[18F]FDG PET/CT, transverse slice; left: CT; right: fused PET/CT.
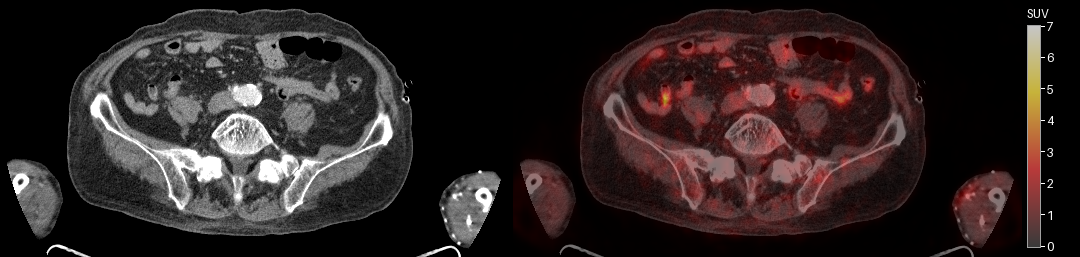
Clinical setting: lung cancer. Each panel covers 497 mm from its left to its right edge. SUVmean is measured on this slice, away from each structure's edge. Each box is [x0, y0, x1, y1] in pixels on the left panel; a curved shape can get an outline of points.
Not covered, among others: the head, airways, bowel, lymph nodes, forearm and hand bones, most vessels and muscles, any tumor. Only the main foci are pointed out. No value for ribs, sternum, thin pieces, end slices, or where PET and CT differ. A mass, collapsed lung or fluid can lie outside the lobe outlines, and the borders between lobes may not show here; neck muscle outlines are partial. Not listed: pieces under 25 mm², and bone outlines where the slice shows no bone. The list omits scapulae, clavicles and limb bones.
Pelvis.
[{"structure": "aorta", "location": "[244, 86, 260, 99]"}, {"structure": "left iliac artery", "location": "[244, 97, 257, 104]"}, {"structure": "right iliac artery", "location": "[231, 85, 243, 101]"}, {"structure": "left iliac vein", "location": "[228, 103, 236, 108]"}, {"structure": "right iliac vein", "location": "[208, 94, 227, 114]", "uptake": "mean SUV 1.3"}, {"structure": "left paraspinal muscles", "location": "[243, 188, 279, 221]", "uptake": "mean SUV 0.8"}, {"structure": "right paraspinal muscles", "location": "[191, 183, 230, 218]", "uptake": "mean SUV 0.7"}, {"structure": "right gluteus maximus", "location": "[151, 192, 166, 202]"}, {"structure": "left gluteus medius", "location": "outline 372,148 377,148 376,158 354,178 320,195 309,193 312,183 321,174", "uptake": "mean SUV 0.7"}, {"structure": "right gluteus medius", "location": "outline 101,129 139,149 156,163 162,172 162,187 114,161 101,144", "uptake": "mean SUV 0.8"}, {"structure": "left psoas muscle", "location": "[283, 103, 313, 131]", "uptake": "mean SUV 0.7"}, {"structure": "left iliopsoas muscle", "location": "[314, 146, 347, 158]"}, {"structure": "left iliacus muscle", "location": "[361, 126, 368, 138]"}, {"structure": "right psoas muscle", "location": "[169, 97, 199, 124]", "uptake": "mean SUV 1.0"}, {"structure": "right iliacus muscle", "location": "[126, 126, 166, 147]"}, {"structure": "left pelvic bone", "location": "outline 381,111 390,119 390,139 318,171 303,194 302,202 288,213 284,208 284,191 291,185 303,160 330,162 353,151 365,141", "uptake": "mean SUV 0.9"}, {"structure": "right pelvic bone", "location": "outline 98,92 105,92 116,121 129,134 158,151 171,149 190,194 183,210 169,196 166,177 151,155 109,130 91,113", "uptake": "mean SUV 0.9"}, {"structure": "sacrum", "location": "[172, 148, 217, 174] and [263, 154, 297, 176]", "uptake": "mean SUV 0.9"}, {"structure": "vertebra", "location": "[212, 114, 271, 153] and [204, 169, 220, 179] and [258, 171, 274, 181] and [234, 177, 242, 198]", "uptake": "mean SUV 0.9"}]